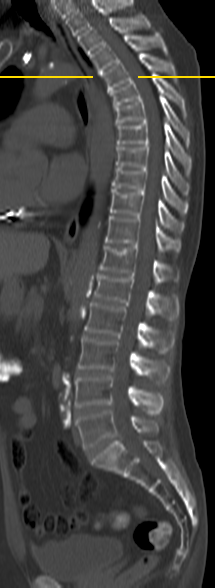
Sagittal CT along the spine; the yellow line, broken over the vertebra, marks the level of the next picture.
Level: T4.
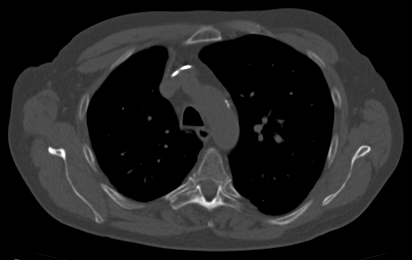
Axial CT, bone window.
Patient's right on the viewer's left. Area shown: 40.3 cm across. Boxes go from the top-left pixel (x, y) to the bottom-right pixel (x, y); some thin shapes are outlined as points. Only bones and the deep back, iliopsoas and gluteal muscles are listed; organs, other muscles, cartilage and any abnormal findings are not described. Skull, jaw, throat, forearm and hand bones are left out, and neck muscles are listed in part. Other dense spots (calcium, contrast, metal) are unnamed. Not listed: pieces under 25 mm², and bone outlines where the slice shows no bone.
[{"structure": "T4 vertebra", "location": "(194, 149) to (227, 183) and (208, 220) to (213, 226)"}, {"structure": "part of T5", "location": "(170, 184) to (242, 211)"}, {"structure": "left 2nd rib", "location": "(250, 24) to (275, 37)"}, {"structure": "left 3rd rib", "location": "(308, 52) to (324, 68)"}, {"structure": "left 4th rib", "location": "(331, 89) to (339, 108)"}, {"structure": "left 5th rib", "location": "(328, 135) to (336, 166) and (226, 179) to (239, 198)"}, {"structure": "left 6th rib", "location": "(268, 201) to (310, 224)"}, {"structure": "right 2nd rib", "location": "(111, 50) to (132, 68)"}, {"structure": "right 3rd rib", "location": "(79, 95) to (89, 119)"}, {"structure": "right 4th rib", "location": "(83, 144) to (96, 171)"}, {"structure": "right 5th rib", "location": "(102, 184) to (142, 208) and (163, 176) to (193, 200)"}, {"structure": "sternum", "location": "(186, 27) to (221, 43)"}, {"structure": "left scapula", "location": "outline (362, 145) (369, 146) (370, 150) (354, 161) (350, 175) (341, 190) (329, 202) (322, 204) (325, 197) (342, 185) (350, 170) (352, 157)"}, {"structure": "right scapula", "location": "outline (48, 147) (64, 149) (71, 183) (100, 215) (101, 221) (95, 220) (92, 210) (75, 193) (67, 179) (63, 160) (49, 153)"}, {"structure": "left deep back muscles", "location": "(214, 209) to (247, 230)"}, {"structure": "right deep back muscles", "location": "(165, 204) to (204, 226)"}]